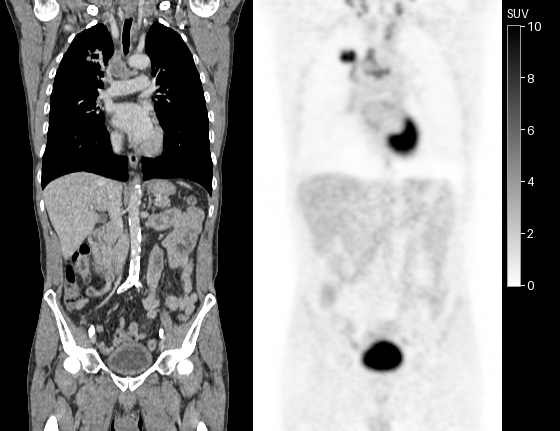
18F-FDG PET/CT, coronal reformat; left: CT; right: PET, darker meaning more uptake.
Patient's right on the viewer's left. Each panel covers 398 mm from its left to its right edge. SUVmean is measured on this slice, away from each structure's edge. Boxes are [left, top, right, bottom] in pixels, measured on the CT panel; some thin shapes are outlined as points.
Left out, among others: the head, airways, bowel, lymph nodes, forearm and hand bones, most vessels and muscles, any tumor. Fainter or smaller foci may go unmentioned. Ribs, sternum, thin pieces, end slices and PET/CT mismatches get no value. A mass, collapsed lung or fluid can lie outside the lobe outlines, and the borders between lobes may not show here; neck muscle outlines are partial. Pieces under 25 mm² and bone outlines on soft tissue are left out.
The plane lies in the middle of the trunk.
| Structure | Location | Uptake |
|---|---|---|
| left adrenal gland | [148, 197, 151, 207] | - |
| urinary bladder | [107, 343, 151, 374] | peak over SUV 10, where the scale ends |
| liver | [44, 172, 108, 259] | SUVmean about 2.2 |
| left lower lobe | [142, 105, 211, 194] | SUVmean about 0.3, well below the liver |
| right lower lobe | [41, 120, 127, 186] | SUVmean about 0.3, well below the liver |
| right middle lobe | [49, 94, 103, 125] | SUVmean about 0.5, well below the liver |
| left upper lobe | [145, 22, 204, 128] | SUVmean about 0.4, well below the liver |
| right upper lobe | [51, 24, 113, 95] | SUVmean about 0.3, well below the liver |
| pancreas | [154, 197, 169, 207] and [107, 223, 114, 237] | SUVmean about 1.7, below the liver |
| spleen | [180, 182, 188, 186] | - |
| stomach | [146, 178, 174, 194] | SUVmean about 1.9, similar to the liver |
| right thyroid lobe | [118, 7, 122, 18] | - |
| myocardium | [140, 124, 165, 155] | over SUV 10, where the scale ends |
| left atrium | [110, 103, 152, 141] | SUVmean about 2.7, above the liver |
| right atrium | [109, 131, 122, 145] | - |
| left ventricle | [143, 131, 153, 143] | - |
| aorta | [128, 176, 139, 274] and [128, 54, 149, 68] | SUVmean about 1.6, below the liver |
| left iliac artery | [159, 330, 164, 338] | - |
| left common iliac artery | [134, 279, 139, 286] | - |
| right common iliac artery | [118, 279, 133, 291] | - |
| right iliac artery | [88, 326, 94, 334] | - |
| left iliac vein | [158, 339, 164, 349] | - |
| right iliac vein | [90, 334, 95, 342] | - |
| inferior vena cava | [107, 180, 122, 235] and [112, 144, 120, 153] | SUVmean about 1.7, below the liver |
| portal and splenic vein | [154, 199, 157, 201] | - |
| pulmonary artery | [102, 75, 149, 96] | SUVmean about 1.7, below the liver |
| left gluteus medius | [205, 315, 219, 357] | SUVmean about 0.7 |
| right gluteus medius | [35, 315, 47, 355] | SUVmean about 0.8 |
| left gluteus minimus | [198, 317, 210, 361] | SUVmean about 0.8 |
| right gluteus minimus | [48, 309, 57, 349] | SUVmean about 0.8 |
| left iliopsoas | [163, 309, 199, 348] and [178, 371, 200, 396] | SUVmean about 0.8 |
| right iliopsoas | outline 62,313 83,330 87,339 87,344 84,348 78,346 74,340 and [59, 377, 75, 394] | SUVmean about 0.8 |
| left ilium, acetabulum and pubic bone | outline 209,292 214,298 214,303 201,319 192,351 181,355 174,368 168,374 161,374 158,370 153,370 131,391 128,381 130,377 138,377 145,373 153,366 164,350 181,348 | SUVmean about 1.1 |
| right ilium, acetabulum and superior pubic ramus | outline 48,289 54,292 54,301 59,314 75,346 81,349 95,350 105,368 100,368 96,372 87,372 77,357 70,355 63,349 56,317 43,297 | SUVmean about 1.1 |
| right pubic bone | [110, 373, 126, 391] | SUVmean about 1.3 |
| left clavicle | [160, 2, 169, 10] | - |
| right clavicle | [87, 6, 97, 14] | - |
| left femur | [176, 358, 192, 374] and [197, 422, 206, 430] | - |
| right femur | [63, 356, 80, 374] and [44, 416, 57, 430] | SUVmean about 0.7 |
| left humerus | [189, 0, 218, 16] | SUVmean about 0.5 |
| right humerus | [34, 0, 58, 21] | SUVmean about 0.6 |
| right ribs | [86, 21, 95, 27] and [68, 34, 73, 42] and [56, 54, 61, 61] and [49, 69, 55, 78] and [46, 86, 51, 95] and [45, 103, 48, 113] and [43, 124, 47, 134] and [40, 144, 44, 156] and [37, 171, 40, 181] and [40, 201, 43, 209] | - |
| left ribs | [158, 19, 167, 25] and [181, 34, 186, 42] and [193, 54, 197, 63] and [200, 73, 203, 81] and [204, 92, 208, 102] and [208, 112, 212, 121] and [209, 131, 213, 141] and [211, 152, 214, 164] and [212, 176, 214, 188] and [209, 206, 212, 215] | - |
A focus of increased uptake lies in the right lung field, in or next to the right upper lobe, at [86, 49, 103, 78]; peak SUV 9.9 in this picture. Focal uptake in the chest, near the midline, next to the pulmonary artery and the right upper lobe, at [110, 49, 136, 78]: peak SUV 5.6 in this picture. Focal uptake in the lower neck, left of the midline, at [142, 4, 149, 14]: peak SUV 5.0 in this picture. There is a focus of increased uptake in the lower neck, right of the midline, next to the right clavicle (peak SUV 4.6 in this picture), at [92, 0, 99, 6]. Focal uptake in the chest, near the midline, at [132, 22, 141, 38]: peak SUV 4.4 in this picture. A focus of increased uptake lies in the lower neck, right of the midline, at [107, 0, 113, 12]; peak SUV 4.1 in this picture.